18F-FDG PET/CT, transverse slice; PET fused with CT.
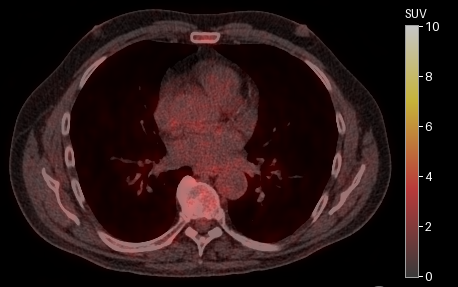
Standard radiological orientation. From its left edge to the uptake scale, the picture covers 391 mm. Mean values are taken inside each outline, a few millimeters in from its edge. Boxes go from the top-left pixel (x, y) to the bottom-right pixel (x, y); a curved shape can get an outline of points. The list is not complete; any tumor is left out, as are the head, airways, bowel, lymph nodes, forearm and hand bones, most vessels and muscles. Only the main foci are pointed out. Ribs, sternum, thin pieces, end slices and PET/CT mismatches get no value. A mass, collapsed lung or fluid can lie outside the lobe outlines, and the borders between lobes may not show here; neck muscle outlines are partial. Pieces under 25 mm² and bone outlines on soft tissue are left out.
The slice passes through the chest.
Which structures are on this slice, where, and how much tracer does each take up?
Lower lobe of the left lung, (228, 141) to (335, 240), mean SUV 0.7. Lower lobe of the right lung, (71, 133) to (190, 242), mean SUV 0.7. The middle lobe of the right lung is at (70, 55) to (167, 149), mean SUV 0.5. Upper lobe of the left lung, (216, 46) to (337, 154), mean SUV 0.5. The upper lobe of the right lung is at (116, 41) to (195, 65). Left atrium, (171, 126) to (238, 166), mean SUV 1.5. Right atrium, (153, 78) to (178, 128), mean SUV 1.3. Aorta (174, 93) to (212, 122) and (216, 169) to (247, 200): mean SUV 1.6. The right ventricular outflow tract where it becomes the main pulmonary artery is at (196, 63) to (240, 106), mean SUV 1.2. Left paraspinal muscles, (207, 240) to (244, 260), mean SUV 0.8. Right paraspinal muscles (159, 241) to (195, 262): mean SUV 0.7. Left scapula: outline (362, 166) (364, 169) (358, 183) (343, 203) (330, 213) (338, 202) (341, 193) (351, 184). Right scapula at outline (43, 169) (58, 182) (59, 200) (64, 208) (78, 219) (78, 223) (69, 217) (59, 205) (55, 193) (43, 177). Sternum: (190, 31) to (220, 42). The vertebrae (parts of two levels) are at (178, 176) to (221, 220) and (185, 227) to (197, 234) and (208, 227) to (220, 234) and (185, 232) to (221, 254), mean SUV 2.3. The right ribs are at (79, 58) to (104, 88) and (62, 113) to (69, 134) and (65, 147) to (73, 166) and (71, 180) to (84, 209) and outline (180, 215) (185, 219) (184, 226) (160, 248) (121, 251) (111, 248) (99, 234) (104, 233) (124, 243) (144, 243) (170, 230). The left ribs are at (307, 61) to (330, 91) and (336, 113) to (344, 134) and (331, 153) to (340, 177) and (311, 195) to (326, 223) and outline (223, 217) (225, 224) (239, 235) (258, 243) (275, 246) (275, 248) (261, 249) (244, 245) (222, 228) (220, 221).